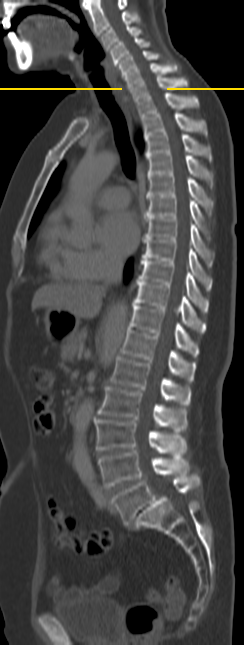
Sagittal CT along the spine; the yellow line, broken over the vertebra, marks the level of the next picture.
Level: C7.
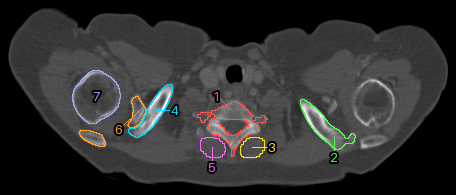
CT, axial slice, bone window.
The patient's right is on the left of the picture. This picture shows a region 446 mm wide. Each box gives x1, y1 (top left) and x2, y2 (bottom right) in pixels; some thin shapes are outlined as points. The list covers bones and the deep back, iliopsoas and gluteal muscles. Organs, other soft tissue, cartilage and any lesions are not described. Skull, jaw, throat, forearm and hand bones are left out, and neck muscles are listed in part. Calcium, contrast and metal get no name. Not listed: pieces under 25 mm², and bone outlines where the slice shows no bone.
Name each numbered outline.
1: C7 vertebra
2: left clavicle
3: left deep back muscles
4: right clavicle
5: right deep back muscles
6: right scapula
7: right humerus
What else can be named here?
Part of T1: x1=197 y1=129 x2=202 y2=136
Left humerus: x1=351 y1=78 x2=395 y2=129
Left scapula: x1=359 y1=130 x2=385 y2=148 and x1=329 y1=100 x2=336 y2=113